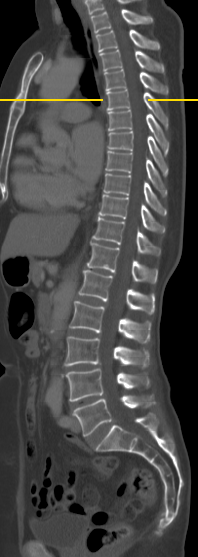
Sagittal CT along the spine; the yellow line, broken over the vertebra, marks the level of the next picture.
The line runs through the body of T5.
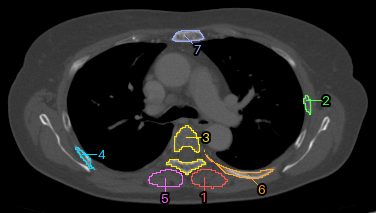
CT, axial slice, bone window.
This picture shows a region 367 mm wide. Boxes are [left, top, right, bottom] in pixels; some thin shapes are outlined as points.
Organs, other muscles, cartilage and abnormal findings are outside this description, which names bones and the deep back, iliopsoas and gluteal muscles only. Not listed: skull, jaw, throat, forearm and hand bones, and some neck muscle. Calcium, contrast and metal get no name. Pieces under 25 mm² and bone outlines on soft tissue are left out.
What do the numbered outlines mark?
1: left deep back muscles
2: left 4th rib
3: T5 vertebra
4: right 5th rib
5: right deep back muscles
6: left 6th rib
7: sternum
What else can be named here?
Left 3rd rib: [273, 47, 295, 66]
Left 5th rib: [296, 130, 305, 147]
Right 2nd rib: [117, 36, 133, 43]
Right 3rd rib: [69, 56, 88, 74]
Right 4th rib: [62, 112, 70, 131]
Left scapula: [284, 116, 329, 170]
Right scapula: [39, 114, 88, 170]